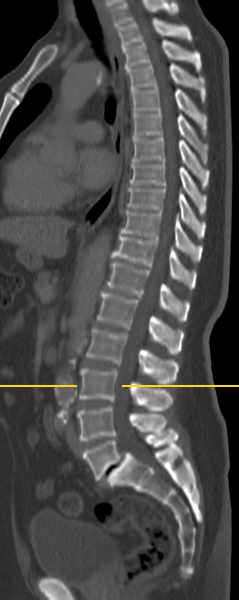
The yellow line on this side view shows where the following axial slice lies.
The line crosses the L3 vertebral body.
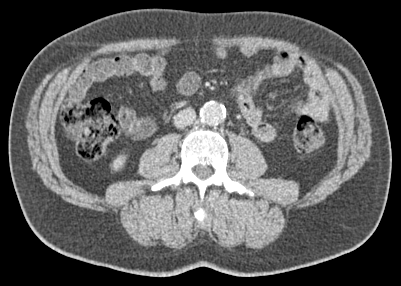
Axial CT, soft-tissue window.
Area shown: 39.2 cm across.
Cross-sectional areas at the third lumbar vertebra:
Subcutaneous fat: 275 cm², mean density -99 HU
Visceral fat: 165 cm², mean density -93 HU
Skeletal muscle: 207 cm², mean density 31 HU